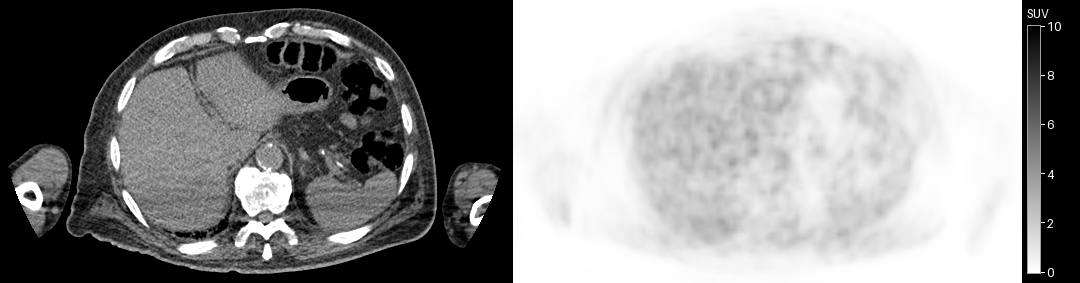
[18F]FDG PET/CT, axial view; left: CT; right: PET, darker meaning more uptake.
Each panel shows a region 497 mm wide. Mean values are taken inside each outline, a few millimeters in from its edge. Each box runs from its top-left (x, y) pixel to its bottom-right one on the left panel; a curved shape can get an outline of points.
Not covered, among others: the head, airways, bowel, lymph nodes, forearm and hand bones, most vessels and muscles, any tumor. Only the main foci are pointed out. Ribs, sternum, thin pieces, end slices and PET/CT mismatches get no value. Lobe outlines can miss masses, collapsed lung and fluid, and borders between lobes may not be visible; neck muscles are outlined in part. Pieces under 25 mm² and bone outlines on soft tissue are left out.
The slice passes through the abdomen.
Liver, (120, 54) to (286, 230), mean SUV 2.3. The lower lobe of the right lung is at (213, 217) to (227, 233) and (193, 232) to (205, 237). Spleen (305, 169) to (396, 228): mean SUV 1.7. The stomach with its contents is at (276, 75) to (332, 113), mean SUV 0.7. Aorta, (256, 143) to (282, 169), mean SUV 2.3. IVC at (223, 147) to (241, 165). The portal or splenic vein is at (328, 160) to (344, 177). Left paraspinal muscles (273, 237) to (322, 257): mean SUV 1.3. The right paraspinal muscles are at (220, 237) to (261, 257), mean SUV 1.1. Left humerus at (470, 196) to (491, 225). The right humerus is at (15, 182) to (42, 210), mean SUV 0.5. Sternum: (245, 34) to (265, 42). Vertebrae (parts of two levels), (244, 176) to (290, 216) and (236, 220) to (296, 245) and (263, 244) to (270, 259), mean SUV 1.4. The right ribs are at (154, 41) to (174, 62) and (117, 78) to (133, 111) and (111, 140) to (119, 169) and (123, 192) to (147, 226) and (180, 241) to (216, 253). Left ribs: (340, 37) to (349, 45) and (376, 58) to (393, 79) and (402, 106) to (410, 133) and (399, 155) to (412, 193) and (328, 227) to (367, 242).